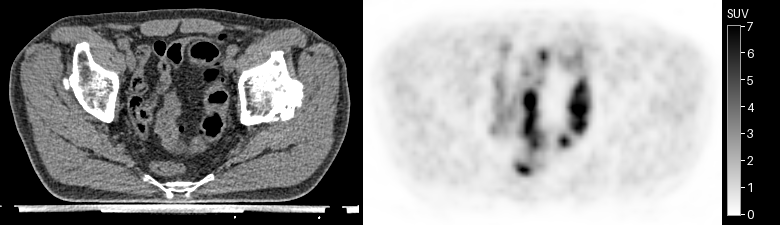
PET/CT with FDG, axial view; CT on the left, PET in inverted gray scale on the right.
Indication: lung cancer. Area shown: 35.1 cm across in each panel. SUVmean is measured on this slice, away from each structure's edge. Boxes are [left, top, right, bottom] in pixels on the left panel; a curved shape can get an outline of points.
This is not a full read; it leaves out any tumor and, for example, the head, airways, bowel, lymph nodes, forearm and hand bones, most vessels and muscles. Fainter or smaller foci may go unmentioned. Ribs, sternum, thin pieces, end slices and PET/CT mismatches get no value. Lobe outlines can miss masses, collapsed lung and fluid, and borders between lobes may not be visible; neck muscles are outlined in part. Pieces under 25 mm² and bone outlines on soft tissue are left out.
Pelvis.
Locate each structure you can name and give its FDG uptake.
Outlined structures:
Left external iliac artery: [227, 44, 239, 55]
Right external iliac artery: [118, 39, 129, 49]
Left external iliac vein: [224, 55, 234, 70]
Right iliac vein: [126, 51, 135, 70]
Left gluteus maximus: outline 326,115 331,118 328,146 320,160 302,177 239,191 223,191 213,184 236,165 288,152 302,144; SUVmean 0.8
Right gluteus maximus: outline 30,107 61,141 90,158 128,168 146,186 140,191 121,191 69,183 56,177 36,144 29,121; SUVmean 0.8
Left gluteus medius: outline 321,56 331,59 334,65 334,90 328,112 296,140 278,146 273,143 273,138 288,133 306,114 317,90 313,65; SUVmean 1.1
Right gluteus medius: outline 30,58 40,61 52,94 65,108 72,123 91,133 91,143 59,132 30,103 21,74 24,62; SUVmean 1.1
Left gluteus minimus: outline 301,55 311,59 311,97 302,114 280,129 278,125 289,120 300,95 297,76; SUVmean 1.0
Right gluteus minimus: outline 50,50 57,51 63,80 83,112 67,106 56,92 46,67; SUVmean 0.9
Left iliopsoas: [238, 30, 299, 67]; SUVmean 0.9
Right iliopsoas: [61, 28, 122, 70]; SUVmean 1.0
Left ilium and acetabulum: [238, 51, 299, 124]; SUVmean 0.7
Right ilium: [70, 44, 117, 121]; SUVmean 1.0
Sacrum: outline 146,175 160,184 199,182 209,175 212,175 212,178 191,191 172,191 169,197 162,187 144,180
Further areas of uptake in the abdomen or pelvis: [205, 80, 225, 133], [159, 89, 177, 149], [154, 164, 167, 174], [196, 135, 206, 146] and [177, 51, 183, 61]; brightest of these: peak above SUV 7, the top of the scale.